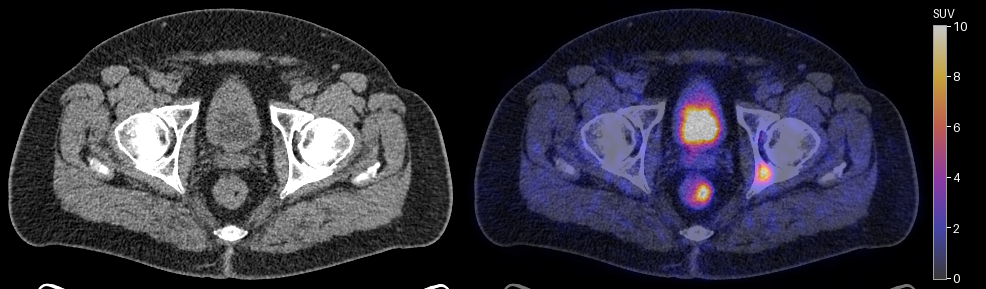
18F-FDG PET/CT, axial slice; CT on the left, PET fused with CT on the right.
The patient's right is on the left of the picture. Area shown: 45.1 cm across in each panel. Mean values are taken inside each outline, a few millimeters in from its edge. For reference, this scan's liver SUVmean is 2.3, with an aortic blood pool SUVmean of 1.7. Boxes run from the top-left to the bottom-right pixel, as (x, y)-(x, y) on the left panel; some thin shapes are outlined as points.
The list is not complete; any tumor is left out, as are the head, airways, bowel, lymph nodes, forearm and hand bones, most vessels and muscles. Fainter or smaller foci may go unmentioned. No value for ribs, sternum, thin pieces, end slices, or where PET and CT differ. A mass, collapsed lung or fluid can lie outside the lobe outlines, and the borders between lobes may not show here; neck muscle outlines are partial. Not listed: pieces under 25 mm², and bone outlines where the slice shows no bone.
Pelvis.
On this slice:
Urinary bladder: (206, 88)-(260, 149); peak over SUV 10, where the scale ends
Left external iliac or femoral artery: (304, 82)-(317, 93)
Right external iliac or femoral artery: (150, 74)-(164, 87)
Left external iliac or femoral vein: (288, 85)-(304, 101)
Right external iliac or femoral vein: (164, 80)-(177, 93)
Left gluteus maximus: (256, 177)-(404, 252); SUVmean about 0.9
Right gluteus maximus: (59, 173)-(204, 250); SUVmean about 0.9
Right gluteus medius: (57, 114)-(98, 172); SUVmean about 1.0
Left gluteus minimus: (365, 130)-(370, 146)
Right gluteus minimus: (94, 145)-(103, 158)
Left iliopsoas: (311, 83)-(354, 113); SUVmean about 1.1
Right iliopsoas: (117, 77)-(153, 102); SUVmean about 1.0
Left hip bone around the acetabulum: outline (270, 105) (312, 114) (300, 130) (293, 131) (293, 152) (302, 162) (304, 159) (330, 168) (329, 175) (307, 182) (283, 198) (281, 193) (288, 179) (288, 154) (281, 131) (271, 121); SUVmean about 1.1 away from the focus
Right hip bone around the acetabulum: outline (194, 102) (198, 102) (197, 116) (184, 131) (178, 151) (177, 172) (183, 187) (179, 192) (163, 179) (137, 169) (136, 162) (160, 156) (168, 139) (173, 138) (173, 130) (166, 122) (164, 124) (151, 115) (151, 111); SUVmean about 1.1
Coccyx or lowest sacrum: (218, 225)-(246, 239); SUVmean about 0.7
Left femur: (298, 117)-(354, 169) and (354, 162)-(378, 182); SUVmean about 0.9
Right femur: (113, 112)-(169, 164) and (90, 159)-(109, 175); SUVmean about 0.8
Focal uptake in the left hip bone around the acetabulum, at (289, 162)-(305, 182): peak SUV 9.9 in this picture.
There is also increased uptake at (223, 181)-(244, 203) (peak over SUV 10, where the scale ends), outside the named organs.